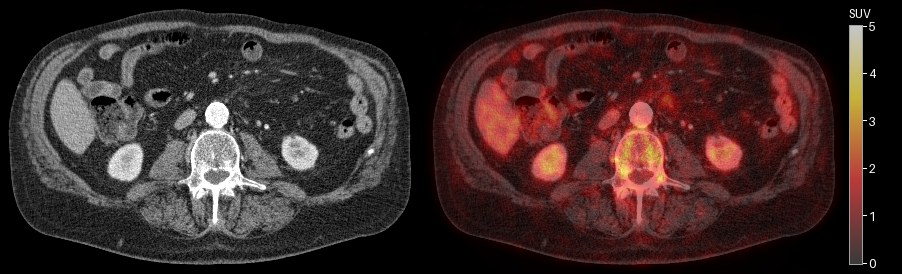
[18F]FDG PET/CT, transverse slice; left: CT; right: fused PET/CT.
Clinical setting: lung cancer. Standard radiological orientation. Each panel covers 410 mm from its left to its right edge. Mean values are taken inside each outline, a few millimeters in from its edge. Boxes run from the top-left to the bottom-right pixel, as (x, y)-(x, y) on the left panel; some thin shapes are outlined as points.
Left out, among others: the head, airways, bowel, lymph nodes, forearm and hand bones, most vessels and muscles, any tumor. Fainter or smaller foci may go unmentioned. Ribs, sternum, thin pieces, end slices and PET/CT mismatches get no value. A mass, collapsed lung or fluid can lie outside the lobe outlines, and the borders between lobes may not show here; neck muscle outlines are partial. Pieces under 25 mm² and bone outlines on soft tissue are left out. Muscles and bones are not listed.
The slice passes through the abdomen.
Outlined structures:
- Left kidney: (282, 136)-(318, 169); SUVmean 2.1
- Right kidney: (108, 143)-(142, 179); SUVmean 2.4
- Liver: (51, 79)-(94, 153); SUVmean 1.9
- Aorta: (205, 102)-(228, 126); SUVmean 1.6
- Inferior vena cava: (174, 110)-(196, 129); SUVmean 1.5